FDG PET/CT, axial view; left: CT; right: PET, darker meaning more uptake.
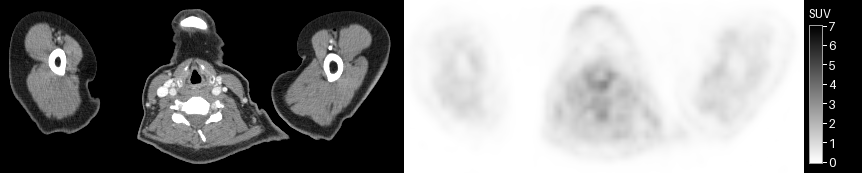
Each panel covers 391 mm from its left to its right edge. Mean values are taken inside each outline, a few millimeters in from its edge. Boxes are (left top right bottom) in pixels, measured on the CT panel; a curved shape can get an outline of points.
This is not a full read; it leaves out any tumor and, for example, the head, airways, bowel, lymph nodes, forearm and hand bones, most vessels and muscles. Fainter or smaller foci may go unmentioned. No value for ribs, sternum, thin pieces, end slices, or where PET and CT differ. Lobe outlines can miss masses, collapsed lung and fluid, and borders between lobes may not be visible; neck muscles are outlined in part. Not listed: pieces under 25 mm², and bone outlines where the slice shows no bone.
Level of the middle cervical spine.
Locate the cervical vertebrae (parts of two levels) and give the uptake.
At (171 97 208 113) and (215 100 222 107) and (211 112 221 118) and (172 116 188 124) and (206 119 219 122); SUVmean about 2.2.
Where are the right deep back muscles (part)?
At (175 132 184 138).
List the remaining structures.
Left humerus: (324 53 342 82); SUVmean about 0.5
Left deep back muscles (part): (206 126 224 142)
Right humerus: (49 49 65 76); SUVmean about 0.5